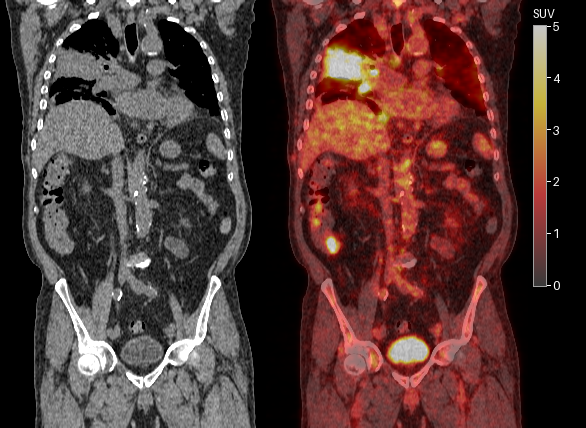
PET/CT with FDG, coronal view; CT on the left, PET fused with CT on the right.
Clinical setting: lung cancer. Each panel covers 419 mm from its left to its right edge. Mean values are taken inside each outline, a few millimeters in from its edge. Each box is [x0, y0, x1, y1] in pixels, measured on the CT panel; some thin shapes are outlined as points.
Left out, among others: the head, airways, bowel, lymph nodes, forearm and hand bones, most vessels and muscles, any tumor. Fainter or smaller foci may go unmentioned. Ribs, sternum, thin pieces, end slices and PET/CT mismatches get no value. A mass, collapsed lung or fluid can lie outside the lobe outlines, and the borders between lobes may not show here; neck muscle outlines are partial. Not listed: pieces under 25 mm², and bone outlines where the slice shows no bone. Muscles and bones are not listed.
The plane lies in the middle of the trunk.
The right adrenal gland is at [103, 167, 107, 174]. Urinary bladder, [120, 336, 162, 363], peak above SUV 5, the top of the scale. Left kidney at [181, 220, 188, 226]. Right kidney at [82, 184, 89, 190]. Liver [33, 99, 123, 172]: SUVmean 2.4. Right middle lobe: outline 62,75 67,77 68,81 93,84 91,89 100,95 98,97 90,97 79,91 72,91 67,83 53,83 54,79. The left upper lobe is at [159, 21, 217, 115], SUVmean 1.2, below the liver. Right upper lobe, [63, 19, 117, 59] and [75, 77, 95, 83] and [68, 79, 73, 80], SUVmean 1.2, below the liver. Pancreas, [171, 163, 187, 170], SUVmean 1.9, below the liver. Spleen, [206, 133, 224, 159], SUVmean 2.0, below the liver. Stomach [159, 141, 180, 157]: SUVmean 2.4, similar to the liver. The myocardium is at [162, 88, 193, 127], SUVmean 1.5, below the liver. Left atrium, [118, 88, 164, 119], SUVmean 2.1, similar to the liver. Left ventricle, [162, 99, 181, 119], SUVmean 1.9, below the liver. Aorta [131, 150, 151, 237] and [141, 36, 161, 53]: SUVmean 2.0, below the liver. Left iliac artery at [145, 283, 156, 296] and [169, 323, 174, 328]. The right iliac artery is at [112, 287, 121, 299]. The right external iliac artery is at [107, 329, 111, 333]. Left iliac vein [127, 272, 144, 292]: SUVmean 1.6, below the liver. Left external iliac vein: [165, 327, 174, 337]. Right common iliac vein, [117, 270, 128, 282], SUVmean 1.6, below the liver. Right external iliac vein at [108, 327, 118, 339]. Inferior vena cava at [112, 146, 128, 269]. Portal and splenic vein at [162, 165, 170, 168]. Pulmonary artery [98, 68, 139, 89] and [147, 60, 162, 74]: SUVmean 1.9, below the liver.
Increased uptake in the chest, right of the midline, next to the right upper lobe and the right middle lobe covers [58, 45, 111, 93] (peak above SUV 5, the top of the scale).
There is also increased uptake at [61, 238, 69, 251] (peak above SUV 5, the top of the scale), outside the named organs. Uptake is also increased at [113, 115, 120, 119] (peak SUV 4.2 in this picture).